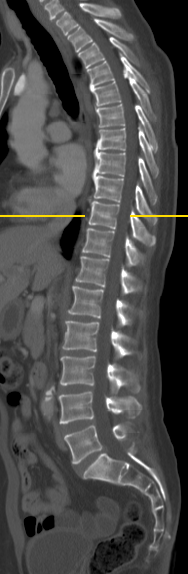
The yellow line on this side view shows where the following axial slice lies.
The line runs through the body of T10.
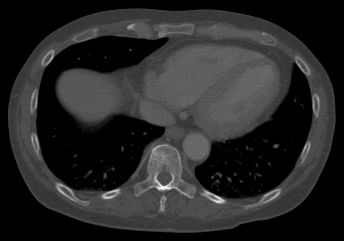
Transverse CT slice, bone window.
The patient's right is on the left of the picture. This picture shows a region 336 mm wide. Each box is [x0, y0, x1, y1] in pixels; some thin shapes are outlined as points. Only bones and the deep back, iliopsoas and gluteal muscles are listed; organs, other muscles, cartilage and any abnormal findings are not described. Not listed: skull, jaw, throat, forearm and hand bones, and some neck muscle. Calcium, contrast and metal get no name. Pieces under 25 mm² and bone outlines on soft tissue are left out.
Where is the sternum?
At [156, 24, 194, 36].
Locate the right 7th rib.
At [30, 89, 37, 113].
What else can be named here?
Left 9th rib: [244, 189, 280, 208]
Part of T9: [161, 195, 165, 210]
T10 vertebra: [133, 145, 194, 197]
Right deep back muscles: [112, 192, 158, 213]
Left 5th rib: [261, 32, 275, 45]
Right 9th rib: [56, 183, 87, 205]
Right 6th rib: [41, 51, 54, 65]
Left 6th rib: [296, 57, 309, 74]
Right 10th rib: [102, 188, 120, 197]
Right 5th rib: [73, 29, 95, 42]
Left 10th rib: [192, 185, 223, 202]
Left 7th rib: [312, 94, 318, 117]
Left 8th rib: [299, 141, 309, 165]
Left deep back muscles: [167, 194, 218, 217]
Right 8th rib: [32, 134, 40, 159]